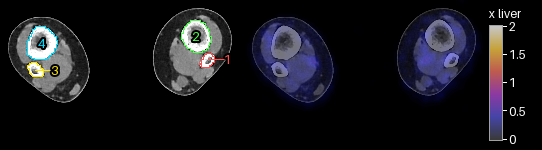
18F-FDG PET/CT, axial view; CT on the left, PET fused with CT on the right.
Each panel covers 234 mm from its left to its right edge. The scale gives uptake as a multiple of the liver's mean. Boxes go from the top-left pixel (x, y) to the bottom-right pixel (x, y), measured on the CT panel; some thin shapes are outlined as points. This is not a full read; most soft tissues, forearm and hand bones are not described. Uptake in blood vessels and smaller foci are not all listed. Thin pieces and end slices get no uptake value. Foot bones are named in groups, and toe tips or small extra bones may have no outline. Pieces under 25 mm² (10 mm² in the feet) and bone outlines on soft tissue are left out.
The slice passes through the lower legs.
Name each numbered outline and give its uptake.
1: left fibula
2: left tibia, mean uptake 0.1 times the liver's
3: right fibula
4: right tibia, mean uptake 0.1 times the liver's